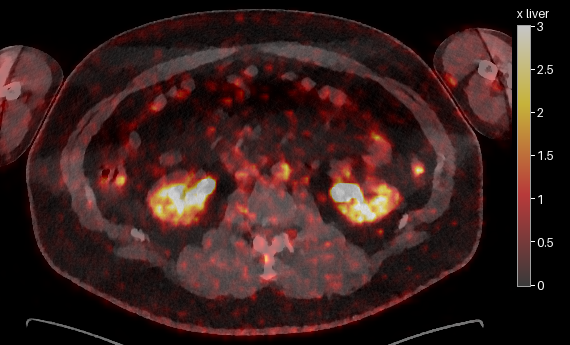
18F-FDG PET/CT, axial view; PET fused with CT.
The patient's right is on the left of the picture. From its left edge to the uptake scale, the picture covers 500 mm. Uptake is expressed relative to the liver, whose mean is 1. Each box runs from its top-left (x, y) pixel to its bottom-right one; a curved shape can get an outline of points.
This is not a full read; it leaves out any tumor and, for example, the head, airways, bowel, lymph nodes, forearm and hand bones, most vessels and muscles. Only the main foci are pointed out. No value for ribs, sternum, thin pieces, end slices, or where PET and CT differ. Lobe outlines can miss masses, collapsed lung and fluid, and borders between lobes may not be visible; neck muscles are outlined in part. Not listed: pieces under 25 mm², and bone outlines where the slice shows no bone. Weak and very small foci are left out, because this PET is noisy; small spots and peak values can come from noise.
Abdomen.
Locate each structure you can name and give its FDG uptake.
On this slice:
Left kidney: (344, 181) to (400, 222); mean uptake 2.2 times the liver's
Right kidney: (147, 172) to (208, 222); mean uptake 2.1 times the liver's
Aorta: (272, 163) to (289, 179); mean uptake 1.2 times the liver's
Inferior vena cava: (235, 166) to (258, 179)
Left deep back muscles: (277, 241) to (365, 294); mean uptake 0.3 times the liver's
Right deep back muscles: (180, 245) to (262, 294); mean uptake 0.3 times the liver's
Left psoas: (295, 190) to (319, 227); mean uptake 0.5 times the liver's
Right psoas: (224, 192) to (243, 226); mean uptake 0.6 times the liver's
Vertebrae (parts of two levels): (259, 183) to (284, 194) and (282, 232) to (294, 252) and outline (258, 237) (269, 249) (273, 241) (279, 238) (283, 241) (283, 249) (275, 251) (272, 255) (274, 275) (268, 279) (264, 277) (264, 252) (253, 248) (253, 241)
Right ribs: (86, 187) to (94, 200) and (131, 228) to (143, 240)
Left ribs: (434, 165) to (440, 175) and (398, 215) to (407, 227)
On PET there is increased uptake at (330, 183) to (387, 222), (339, 206) to (346, 212) and (379, 186) to (389, 192), in or next to the left kidney (brightest of these: peak over 3 x liver, where the scale ends). Increased uptake in or close to the right kidney lies at (156, 204) to (163, 215) and (157, 177) to (215, 215); brightest of these: peak over 3 x liver, where the scale ends.